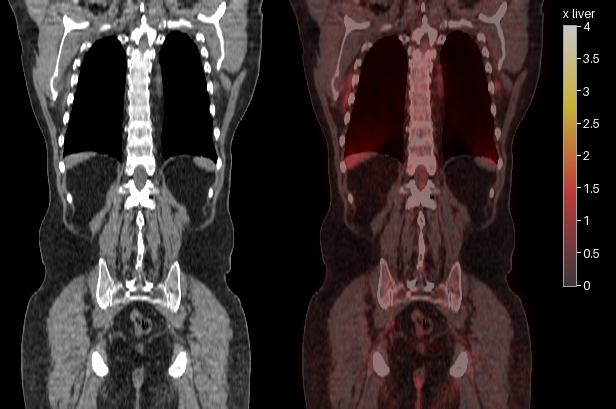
PET/CT with FDG, coronal reformat; left: CT; right: fused PET/CT.
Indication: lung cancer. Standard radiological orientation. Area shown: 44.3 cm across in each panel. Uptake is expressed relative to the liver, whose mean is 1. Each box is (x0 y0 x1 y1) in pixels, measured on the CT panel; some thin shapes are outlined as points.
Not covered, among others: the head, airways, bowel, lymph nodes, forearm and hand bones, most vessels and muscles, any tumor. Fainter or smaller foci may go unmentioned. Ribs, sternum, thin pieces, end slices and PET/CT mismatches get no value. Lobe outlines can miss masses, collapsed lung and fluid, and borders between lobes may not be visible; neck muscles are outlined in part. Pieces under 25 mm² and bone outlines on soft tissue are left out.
The plane lies in the back part of the trunk.
[{"structure": "liver", "location": "(65 153 94 168)", "uptake": "here 0.9 times the whole liver's mean"}, {"structure": "left lower lobe", "location": "(159 34 217 161)", "uptake": "mean uptake 0.2 times the liver's"}, {"structure": "right lower lobe", "location": "(64 50 126 158)", "uptake": "mean uptake 0.3 times the liver's"}, {"structure": "left upper lobe", "location": "(172 31 180 33)"}, {"structure": "right upper lobe", "location": "(82 37 121 71)", "uptake": "mean uptake 0.2 times the liver's"}, {"structure": "spleen", "location": "(193 156 214 171)"}, {"structure": "aorta", "location": "(154 66 163 96)"}, {"structure": "left deep back muscles", "location": "(144 200 181 280) and (147 0 165 27)", "uptake": "mean uptake 0.3 times the liver's"}, {"structure": "right deep back muscles", "location": "(100 203 135 280) and (121 3 140 30)", "uptake": "mean uptake 0.3 times the liver's"}, {"structure": "left gluteus maximus", "location": "(188 278 229 408)", "uptake": "mean uptake 0.3 times the liver's"}, {"structure": "right gluteus maximus", "location": "(48 278 88 408)", "uptake": "mean uptake 0.3 times the liver's"}, {"structure": "right gluteus medius", "location": "(86 269 96 286)"}, {"structure": "left ilium", "location": "(165 262 180 311)", "uptake": "mean uptake 0.5 times the liver's"}, {"structure": "left ischium", "location": "(169 353 185 377)", "uptake": "mean uptake 0.3 times the liver's"}, {"structure": "right ilium", "location": "(97 259 113 308)", "uptake": "mean uptake 0.5 times the liver's"}, {"structure": "right ischium", "location": "(92 353 107 377)", "uptake": "mean uptake 0.3 times the liver's"}, {"structure": "sacrum", "location": "(110 278 168 308)", "uptake": "mean uptake 0.4 times the liver's"}, {"structure": "right clavicle", "location": "(73 0 76 2)"}, {"structure": "left scapula", "location": "outline 220,3 225,3 223,15 218,22 223,41 223,58 220,62 220,68 217,68 218,59 221,58 221,44 215,25 211,21 200,21 199,16 206,16 207,19 209,16 213,16", "uptake": "mean uptake 0.3 times the liver's"}, {"structure": "right scapula", "location": "outline 64,16 68,16 68,18 72,19 73,22 80,22 81,25 87,25 87,27 84,27 83,30 69,30 64,37 58,59 57,74 52,81 53,90 56,94 55,99 53,99 51,90 51,78 53,77 56,68 56,62 64,36", "uptake": "mean uptake 0.3 times the liver's"}, {"structure": "vertebrae (parts of 16 levels)", "location": "(140 3 143 11) and (141 16 146 24) and (159 19 165 27) and (132 25 155 33) and (130 34 140 43) and (148 34 154 46) and (130 50 150 68) and (128 66 148 80) and (128 81 148 93) and (128 94 148 108) and (128 109 151 124) and (128 125 151 143) and (127 144 153 158) and (127 159 154 174) and (119 181 158 205) and (125 197 129 208) and (150 200 154 208) and (136 212 143 227) and (138 231 143 249) and (137 250 142 264)", "uptake": "mean uptake 0.6 times the liver's"}, {"structure": "right ribs", "location": "(102 25 110 30) and (119 34 127 43) and (81 44 89 49) and (127 47 132 55) and (73 59 79 68) and (128 59 129 68) and (71 75 77 86) and (67 94 72 105) and (64 112 67 124) and (59 137 62 146) and (59 162 63 171) and (67 194 70 202)"}, {"structure": "left ribs", "location": "(169 19 191 27) and (156 34 163 43) and (197 34 203 40) and (202 47 207 55) and (151 50 154 58) and (204 62 209 71) and (207 81 212 93) and (210 106 214 115) and (215 128 218 139) and (217 159 220 168) and (209 190 212 196)"}]